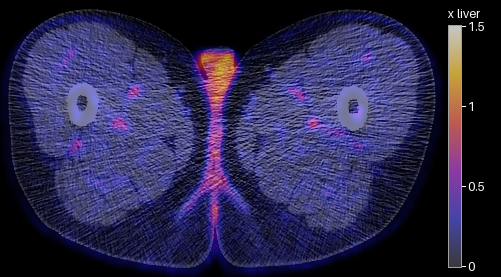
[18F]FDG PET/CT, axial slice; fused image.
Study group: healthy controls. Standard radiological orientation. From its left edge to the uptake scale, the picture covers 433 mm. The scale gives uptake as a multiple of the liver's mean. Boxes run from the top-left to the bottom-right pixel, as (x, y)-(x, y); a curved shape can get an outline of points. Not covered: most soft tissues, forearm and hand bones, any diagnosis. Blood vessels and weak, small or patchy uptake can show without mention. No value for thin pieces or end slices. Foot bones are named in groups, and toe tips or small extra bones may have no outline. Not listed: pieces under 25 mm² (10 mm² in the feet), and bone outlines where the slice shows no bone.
Thigh level.
Left gluteus maximus (322, 181)-(363, 223): about 0.2 x liver. Right gluteus maximus: (67, 180)-(100, 213). Left femur (336, 85)-(368, 130): about 0.2 x liver. Right femur, (67, 83)-(98, 126), about 0.2 x liver.